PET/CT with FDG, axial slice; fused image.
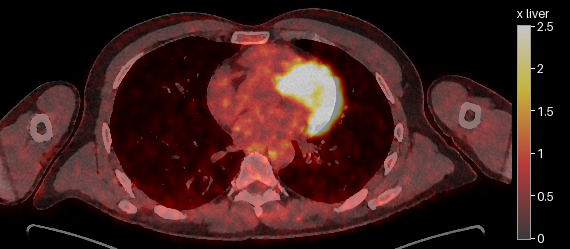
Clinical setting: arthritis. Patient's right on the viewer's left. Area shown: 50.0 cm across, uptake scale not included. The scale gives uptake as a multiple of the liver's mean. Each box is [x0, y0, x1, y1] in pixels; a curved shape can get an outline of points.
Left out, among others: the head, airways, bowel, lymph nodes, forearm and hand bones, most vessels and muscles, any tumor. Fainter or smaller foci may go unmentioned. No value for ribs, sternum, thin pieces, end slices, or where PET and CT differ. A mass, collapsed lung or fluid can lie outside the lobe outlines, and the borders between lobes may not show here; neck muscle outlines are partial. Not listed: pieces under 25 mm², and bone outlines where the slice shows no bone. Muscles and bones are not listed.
Thoracic level.
[{"structure": "left lower lobe", "location": "[279, 135, 390, 202]", "uptake": "mean uptake 0.3 times the liver's"}, {"structure": "right lower lobe", "location": "[110, 109, 243, 209]", "uptake": "mean uptake 0.3 times the liver's"}, {"structure": "right middle lobe", "location": "[110, 35, 238, 125]", "uptake": "mean uptake 0.2 times the liver's"}, {"structure": "left upper lobe", "location": "[299, 38, 393, 142]", "uptake": "mean uptake 0.3 times the liver's"}, {"structure": "myocardium", "location": "[277, 62, 336, 125]", "uptake": "over 2.5 x liver, where the scale ends"}, {"structure": "left atrium", "location": "[234, 102, 302, 145]", "uptake": "mean uptake 0.8 times the liver's"}, {"structure": "right atrium", "location": "[204, 66, 242, 123]", "uptake": "mean uptake 0.7 times the liver's"}, {"structure": "left ventricle", "location": "[277, 76, 323, 115]", "uptake": "mean uptake 2.2 times the liver's"}, {"structure": "right ventricle", "location": "[241, 46, 303, 78]", "uptake": "mean uptake 0.8 times the liver's"}, {"structure": "aorta", "location": "[239, 80, 269, 105] and [269, 141, 294, 166]", "uptake": "mean uptake 0.8 times the liver's"}]